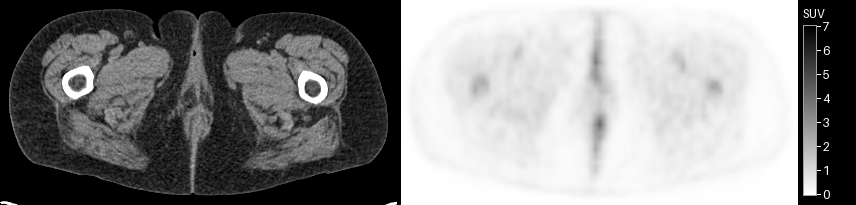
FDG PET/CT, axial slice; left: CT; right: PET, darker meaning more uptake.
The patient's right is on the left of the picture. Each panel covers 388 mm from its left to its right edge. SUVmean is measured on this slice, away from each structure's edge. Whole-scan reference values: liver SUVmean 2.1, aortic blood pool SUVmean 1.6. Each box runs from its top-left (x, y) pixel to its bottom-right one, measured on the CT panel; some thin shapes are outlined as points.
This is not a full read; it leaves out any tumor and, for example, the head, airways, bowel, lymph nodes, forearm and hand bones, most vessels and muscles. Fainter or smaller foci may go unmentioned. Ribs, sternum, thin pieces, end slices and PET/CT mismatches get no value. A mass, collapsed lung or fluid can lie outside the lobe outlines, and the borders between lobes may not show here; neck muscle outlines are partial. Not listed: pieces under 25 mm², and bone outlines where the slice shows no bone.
Level of the upper thighs, below the pelvic bones.
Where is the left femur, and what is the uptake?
At (298, 71) to (327, 103); SUVmean 1.5.
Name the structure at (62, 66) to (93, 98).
Right femur, SUVmean 1.6.
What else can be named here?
Right gluteus maximus: (61, 115) to (143, 165); SUVmean 0.5
Left gluteus maximus: (255, 119) to (334, 167); SUVmean 0.5